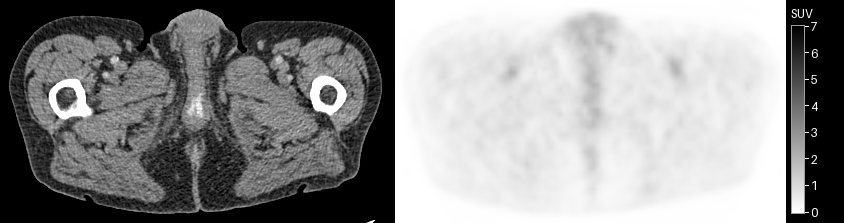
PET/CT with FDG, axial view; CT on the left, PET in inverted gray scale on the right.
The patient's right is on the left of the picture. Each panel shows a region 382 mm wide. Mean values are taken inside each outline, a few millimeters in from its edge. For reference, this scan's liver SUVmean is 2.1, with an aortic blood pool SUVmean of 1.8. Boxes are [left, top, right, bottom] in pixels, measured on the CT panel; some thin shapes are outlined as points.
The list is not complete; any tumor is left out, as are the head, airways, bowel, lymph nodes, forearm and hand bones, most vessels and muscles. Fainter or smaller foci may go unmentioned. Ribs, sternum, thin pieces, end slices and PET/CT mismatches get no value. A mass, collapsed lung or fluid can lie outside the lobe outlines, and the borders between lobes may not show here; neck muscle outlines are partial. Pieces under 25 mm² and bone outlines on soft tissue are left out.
Upper thighs.
Left gluteus maximus [240, 132, 339, 193]: mean SUV 0.6. The right gluteus maximus is at [53, 137, 159, 197], mean SUV 0.6. Left femur, [310, 75, 346, 114], mean SUV 0.6. Right femur, [49, 78, 91, 119], mean SUV 0.6.